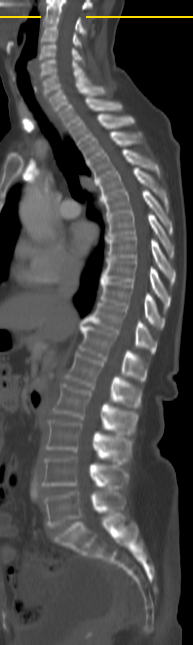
Sagittal CT along the spine; the yellow line, broken over the vertebra, marks the level of the next picture.
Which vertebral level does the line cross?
The line crosses the C2 vertebral body.
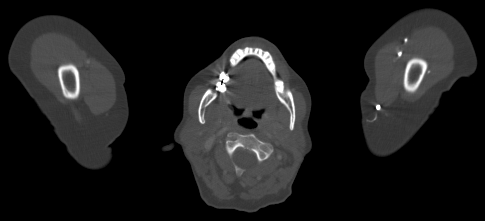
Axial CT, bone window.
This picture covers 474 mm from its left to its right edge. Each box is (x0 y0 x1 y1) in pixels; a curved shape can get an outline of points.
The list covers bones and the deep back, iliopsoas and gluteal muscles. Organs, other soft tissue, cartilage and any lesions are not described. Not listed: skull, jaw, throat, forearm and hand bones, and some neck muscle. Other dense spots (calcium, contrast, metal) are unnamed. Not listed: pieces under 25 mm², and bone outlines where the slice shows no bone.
Structures:
- C2 vertebra: (226 133 272 161) and (235 167 243 175)
- Left humerus: (403 56 427 94)
- Right humerus: (58 62 80 100)